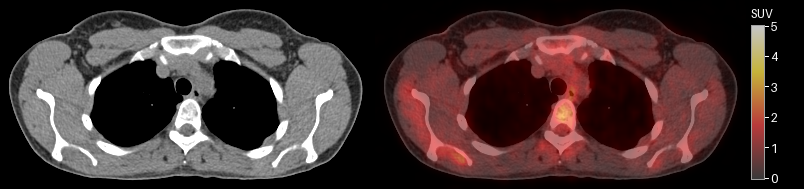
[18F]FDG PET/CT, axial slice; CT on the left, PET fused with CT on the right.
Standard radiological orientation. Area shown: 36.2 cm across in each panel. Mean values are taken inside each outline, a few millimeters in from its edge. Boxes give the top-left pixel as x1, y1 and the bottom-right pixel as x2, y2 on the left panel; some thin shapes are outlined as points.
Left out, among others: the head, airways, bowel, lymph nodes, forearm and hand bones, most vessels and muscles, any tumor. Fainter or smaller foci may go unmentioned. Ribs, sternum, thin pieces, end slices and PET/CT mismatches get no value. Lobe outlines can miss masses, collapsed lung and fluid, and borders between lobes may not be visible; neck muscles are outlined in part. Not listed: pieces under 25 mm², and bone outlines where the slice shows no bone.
Chest.
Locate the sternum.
At x1=162 y1=35 x2=210 y2=54.
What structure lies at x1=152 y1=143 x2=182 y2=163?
Right deep back muscles, SUVmean 1.1.
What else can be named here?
Left upper lobe: x1=203 y1=61 x2=277 y2=148; SUVmean 0.4
Left ribs: x1=226 y1=50 x2=239 y2=63 and x1=270 y1=79 x2=282 y2=102 and x1=277 y1=121 x2=286 y2=139 and x1=246 y1=147 x2=271 y2=157
Left deep back muscles: x1=189 y1=144 x2=219 y2=165; SUVmean 0.9
Left clavicle: x1=206 y1=51 x2=212 y2=59
Right scapula: outline 38,89 51,94 54,99 53,121 60,135 69,144 87,150 95,163 86,153 72,146 60,149 60,159 53,156 55,133 50,121 51,111 48,103 38,96
Right upper lobe: x1=92 y1=61 x2=182 y2=145; SUVmean 0.4
Right ribs: x1=130 y1=52 x2=143 y2=62 and x1=89 y1=78 x2=100 y2=94 and x1=83 y1=115 x2=91 y2=129 and x1=98 y1=143 x2=129 y2=154
Left scapula: outline 328,90 332,91 332,95 320,106 318,123 312,136 315,159 307,161 307,151 296,148 286,152 274,165 274,160 284,149 294,144 300,145 308,136 316,119 316,97
Right clavicle: x1=160 y1=54 x2=167 y2=63
Vertebra: x1=175 y1=99 x2=200 y2=128 and x1=170 y1=132 x2=208 y2=152; SUVmean 2.2